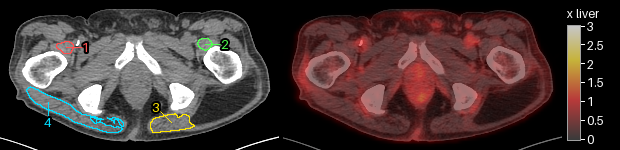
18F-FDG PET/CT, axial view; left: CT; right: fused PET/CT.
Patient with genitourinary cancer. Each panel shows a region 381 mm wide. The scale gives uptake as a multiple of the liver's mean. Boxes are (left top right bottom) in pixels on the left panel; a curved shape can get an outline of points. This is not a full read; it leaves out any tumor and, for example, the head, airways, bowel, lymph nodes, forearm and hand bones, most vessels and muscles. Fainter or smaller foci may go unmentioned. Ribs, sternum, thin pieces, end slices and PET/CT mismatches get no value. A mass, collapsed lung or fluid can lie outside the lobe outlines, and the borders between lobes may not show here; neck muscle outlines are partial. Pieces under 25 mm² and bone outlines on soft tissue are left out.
The slice passes through the pelvis.
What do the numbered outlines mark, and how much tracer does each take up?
1: right iliopsoas, mean uptake 0.4 times the liver's
2: left iliopsoas, mean uptake 0.3 times the liver's
3: left gluteus maximus, mean uptake 0.3 times the liver's
4: right gluteus maximus, mean uptake 0.4 times the liver's
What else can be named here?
Left ischium: (169 83 194 110); mean uptake 0.4 times the liver's
Left pubic bone: outline 138,42 141,42 146,52 156,61 162,75 154,74 139,58 135,48; mean uptake 0.5 times the liver's
Right ischium: (78 84 100 113); mean uptake 0.4 times the liver's
Right pubic bone: (115 42 133 68); mean uptake 0.4 times the liver's
Left femur: (203 46 242 83); mean uptake 0.5 times the liver's
Right femur: (22 51 66 88); mean uptake 0.4 times the liver's